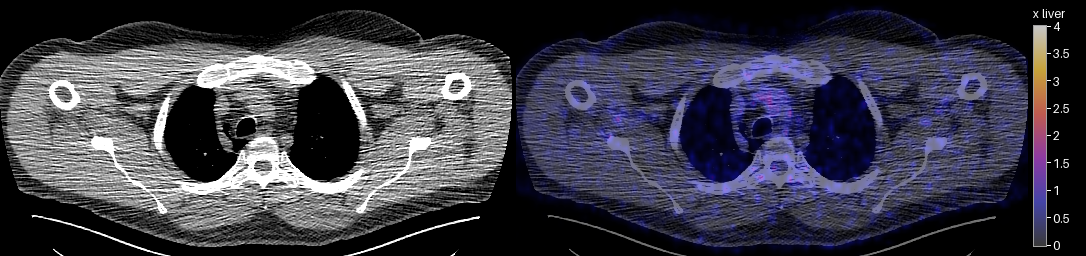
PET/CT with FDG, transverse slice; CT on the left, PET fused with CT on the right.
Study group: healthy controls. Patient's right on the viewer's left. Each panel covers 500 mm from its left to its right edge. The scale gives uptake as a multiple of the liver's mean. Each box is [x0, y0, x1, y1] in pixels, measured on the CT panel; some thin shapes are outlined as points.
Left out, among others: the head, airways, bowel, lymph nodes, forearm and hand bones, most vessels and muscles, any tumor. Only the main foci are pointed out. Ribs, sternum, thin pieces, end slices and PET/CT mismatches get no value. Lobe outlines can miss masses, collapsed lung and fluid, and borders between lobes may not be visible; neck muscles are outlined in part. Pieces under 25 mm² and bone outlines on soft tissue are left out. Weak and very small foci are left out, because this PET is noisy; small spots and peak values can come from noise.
The slice passes through the chest.
Upper lobe of the left lung, [290, 80, 357, 178], about 0.3 x liver. The upper lobe of the right lung is at [167, 91, 235, 179], about 0.3 x liver. The left paraspinal muscles are at [268, 183, 299, 210], about 0.3 x liver. Right paraspinal muscles [226, 182, 259, 211]: about 0.3 x liver. The left humerus is at [441, 72, 471, 100], about 0.4 x liver. The right humerus is at [49, 80, 80, 109], about 0.3 x liver. The left scapula is at outline 414,137 427,137 430,143 416,150 411,155 408,168 398,178 378,188 367,201 363,211 359,212 357,208 367,196 375,188 395,177 406,165 409,143. The right scapula is at outline 93,132 112,141 114,155 118,164 133,180 140,183 163,205 166,210 164,212 158,209 156,201 149,192 131,182 116,167 108,152 93,147 91,143, about 0.4 x liver. The sternum is at [225, 55, 292, 79]. Vertebrae (parts of two levels) [249, 137, 274, 147] and [231, 155, 296, 188]: about 0.6 x liver. Right ribs at [197, 66, 216, 88] and [154, 98, 168, 151] and outline 242,153 244,163 226,186 207,193 197,193 178,182 203,185 218,180 237,162. Left ribs: [305, 69, 316, 84] and [345, 85, 365, 127] and outline 283,152 300,172 319,183 337,183 355,172 360,173 344,190 333,193 317,191 300,184 285,168 281,162.